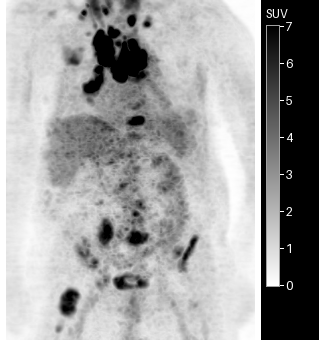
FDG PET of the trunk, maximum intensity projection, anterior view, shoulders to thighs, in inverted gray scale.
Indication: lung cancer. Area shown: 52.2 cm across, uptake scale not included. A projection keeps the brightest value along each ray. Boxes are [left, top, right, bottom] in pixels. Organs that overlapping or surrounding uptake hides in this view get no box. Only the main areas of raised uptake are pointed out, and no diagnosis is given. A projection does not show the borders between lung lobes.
Organs that stand out:
- Spleen: [149, 111, 203, 166]; projected value about SUV 3.6
- Liver: [50, 115, 157, 192]; projected value about SUV 3.4
- Left kidney: [148, 146, 185, 196]; peak SUV 5.4 in this picture
- Urinary bladder: [110, 266, 151, 294]; peak above SUV 7, the top of the scale
An area of increased uptake lies in the chest, covering [81, 24, 153, 103]; peak above SUV 7, the top of the scale. Focal uptake in the lower neck or upper chest, near the midline, at [126, 12, 137, 28]: peak above SUV 7, the top of the scale. There is a focus of increased uptake over the spine (peak above SUV 7, the top of the scale), at [125, 114, 146, 127]. There is a focus of increased uptake over the sacrum (peak above SUV 7, the top of the scale), at [124, 225, 149, 247]. Increased uptake over the right hip bone covers [96, 218, 113, 246] (peak above SUV 7, the top of the scale). A focus of increased uptake lies in the chest, left of the midline, at [141, 15, 151, 28]; peak above SUV 7, the top of the scale.